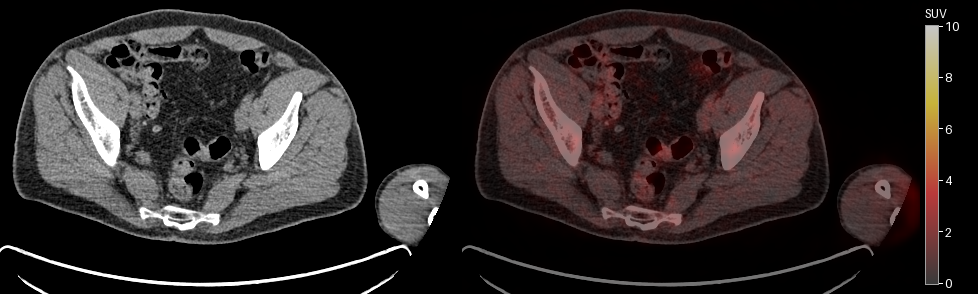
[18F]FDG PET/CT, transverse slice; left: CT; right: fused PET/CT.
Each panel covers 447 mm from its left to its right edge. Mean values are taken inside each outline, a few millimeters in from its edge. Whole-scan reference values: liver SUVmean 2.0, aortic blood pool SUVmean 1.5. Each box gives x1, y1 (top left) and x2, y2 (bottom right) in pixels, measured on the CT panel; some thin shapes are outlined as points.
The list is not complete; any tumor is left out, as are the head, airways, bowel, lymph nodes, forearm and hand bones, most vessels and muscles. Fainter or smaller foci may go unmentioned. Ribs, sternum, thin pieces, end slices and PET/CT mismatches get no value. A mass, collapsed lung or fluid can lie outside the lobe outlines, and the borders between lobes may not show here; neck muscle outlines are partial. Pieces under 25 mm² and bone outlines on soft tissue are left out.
Pelvis.
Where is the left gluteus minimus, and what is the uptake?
Outline 315,96 323,98 324,103 314,127 300,149 287,157 288,147 301,124 305,104; mean SUV 0.8.
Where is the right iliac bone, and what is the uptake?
Outline 68,67 81,76 93,103 118,128 118,154 113,164 108,164 99,154 90,131 74,106 73,76; mean SUV 1.3.
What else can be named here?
Left iliac bone: x1=258 y1=91 x2=301 y2=169; mean SUV 1.3
Left iliac artery: x1=242 y1=90 x2=253 y2=107
Sacrum: x1=141 y1=205 x2=218 y2=229; mean SUV 0.9
Right iliac vein: x1=130 y1=101 x2=141 y2=118
Left iliopsoas muscle: x1=248 y1=70 x2=315 y2=129; mean SUV 0.8
Right iliac artery: x1=130 y1=90 x2=140 y2=101
Right gluteus minimus: outline 56,70 66,76 70,100 89,133 90,146 82,140 59,100 51,77; mean SUV 0.8
Right gluteus medius: outline 42,79 49,79 55,103 70,129 89,154 100,162 103,167 98,172 56,154 39,141 36,88; mean SUV 0.7
Left gluteus maximus: x1=224 y1=168 x2=338 y2=227; mean SUV 0.6
Left external iliac vein: x1=234 y1=104 x2=247 y2=130; mean SUV 1.1, below the liver
Right gluteus maximus: outline 39,148 115,188 135,208 137,220 125,220 98,201 48,180 37,164; mean SUV 0.6
Right iliopsoas muscle: x1=70 y1=55 x2=127 y2=121; mean SUV 0.8
Left gluteus medius: x1=279 y1=99 x2=346 y2=175; mean SUV 0.8